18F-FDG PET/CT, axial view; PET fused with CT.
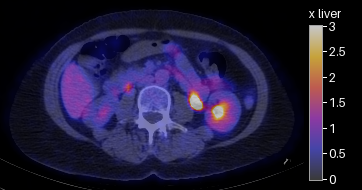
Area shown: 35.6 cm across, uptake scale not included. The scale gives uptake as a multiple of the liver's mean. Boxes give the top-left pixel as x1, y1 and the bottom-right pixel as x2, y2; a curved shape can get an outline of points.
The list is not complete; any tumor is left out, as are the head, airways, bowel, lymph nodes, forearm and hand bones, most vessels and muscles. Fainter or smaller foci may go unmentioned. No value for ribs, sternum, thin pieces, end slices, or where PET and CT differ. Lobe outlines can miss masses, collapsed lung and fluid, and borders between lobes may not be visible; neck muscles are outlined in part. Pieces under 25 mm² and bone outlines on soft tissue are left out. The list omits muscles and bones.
Abdomen.
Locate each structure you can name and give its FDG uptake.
The gallbladder is at x1=78 y1=55 x2=90 y2=67. Left kidney x1=205 y1=91 x2=241 y2=131: about 1.3 x liver. Right kidney at x1=83 y1=95 x2=118 y2=127. Liver x1=61 y1=63 x2=99 y2=118: here 1.0 times the whole liver's mean. Pancreas: x1=125 y1=67 x2=145 y2=80. Stomach with its contents, x1=128 y1=36 x2=175 y2=59, about 0.2 x liver. The aorta is at x1=155 y1=70 x2=168 y2=84. IVC: x1=138 y1=76 x2=152 y2=85.
On PET there is increased uptake at x1=211 y1=104 x2=226 y2=119, in or next to the left kidney (peak above the display maximum of 3 x liver).
There is also increased uptake at x1=189 y1=92 x2=202 y2=109 (peak above the display maximum of 3 x liver).